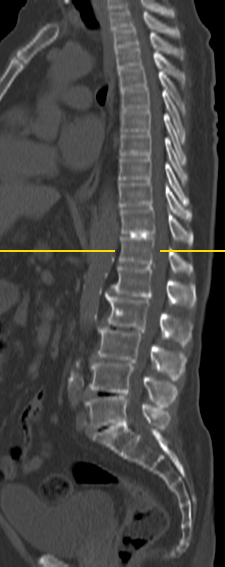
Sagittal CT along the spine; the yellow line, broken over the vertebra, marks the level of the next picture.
Level: T12.
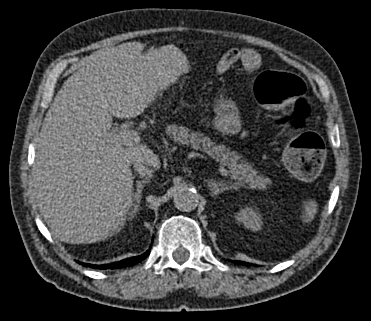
Axial CT, soft-tissue window.
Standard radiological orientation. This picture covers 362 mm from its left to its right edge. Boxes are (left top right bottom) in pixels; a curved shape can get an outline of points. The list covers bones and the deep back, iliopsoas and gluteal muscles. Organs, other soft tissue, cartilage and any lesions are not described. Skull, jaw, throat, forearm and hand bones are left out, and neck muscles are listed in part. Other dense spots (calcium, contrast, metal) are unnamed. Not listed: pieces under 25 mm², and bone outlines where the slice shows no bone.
[{"structure": "T12 vertebra", "location": "(155 216 210 274)"}, {"structure": "left 9th rib", "location": "(332 125 338 144)"}, {"structure": "left 10th rib", "location": "(328 185 338 212)"}, {"structure": "left 11th rib", "location": "(272 261 294 271)"}, {"structure": "left 12th rib", "location": "(203 248 227 269)"}, {"structure": "right 9th rib", "location": "(28 144 33 163)"}, {"structure": "right 10th rib", "location": "(36 218 50 240)"}, {"structure": "right 11th rib", "location": "(84 270 104 277)"}, {"structure": "right 12th rib", "location": "(145 248 158 268)"}, {"structure": "left deep back muscles", "location": "(185 272 261 295)"}, {"structure": "right deep back muscles", "location": "(104 272 175 295)"}]